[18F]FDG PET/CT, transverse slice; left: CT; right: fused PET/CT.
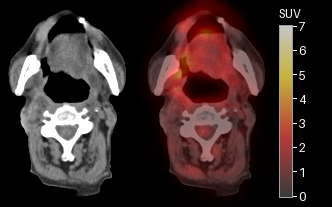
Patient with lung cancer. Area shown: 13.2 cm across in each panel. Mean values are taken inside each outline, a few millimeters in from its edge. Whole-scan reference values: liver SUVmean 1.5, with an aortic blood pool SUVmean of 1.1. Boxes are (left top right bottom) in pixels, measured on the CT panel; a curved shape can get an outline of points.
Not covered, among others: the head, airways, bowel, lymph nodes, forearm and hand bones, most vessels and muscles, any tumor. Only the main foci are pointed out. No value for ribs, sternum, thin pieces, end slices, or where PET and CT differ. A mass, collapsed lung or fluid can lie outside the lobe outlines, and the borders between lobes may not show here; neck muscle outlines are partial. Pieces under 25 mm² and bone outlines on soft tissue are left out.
Level of the middle cervical spine.
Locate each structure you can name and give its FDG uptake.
Cervical vertebra: outline 64,105 78,113 86,110 80,117 88,118 92,124 91,129 82,132 72,144 72,160 67,160 64,147 57,138 41,132 44,119 52,120 44,112 52,115; SUVmean 0.5
There is a focus of increased uptake at the level of the middle of the neck, right of the midline, in front of the spine (peak SUV 3.9 in this picture), at (31 49 60 83). There is a focus of increased uptake at the level of the middle of the neck, over 4 cm in front of the spine, near the midline (peak SUV 3.4 in this picture), at (58 28 77 39). Focal uptake at the level of the middle of the neck, right of the midline, in front of the spine, at (33 86 41 94): peak SUV 3.0 in this picture.